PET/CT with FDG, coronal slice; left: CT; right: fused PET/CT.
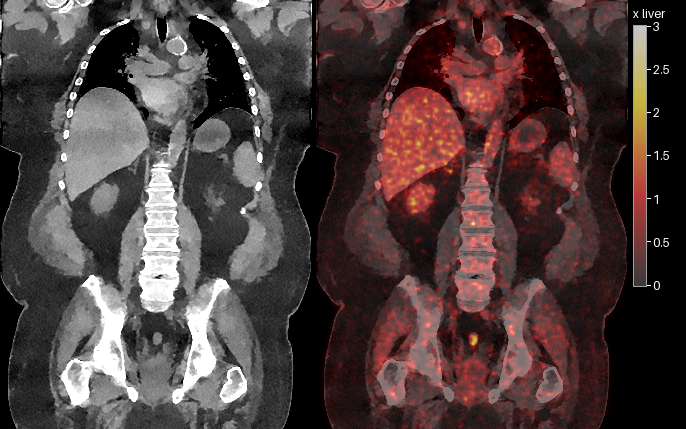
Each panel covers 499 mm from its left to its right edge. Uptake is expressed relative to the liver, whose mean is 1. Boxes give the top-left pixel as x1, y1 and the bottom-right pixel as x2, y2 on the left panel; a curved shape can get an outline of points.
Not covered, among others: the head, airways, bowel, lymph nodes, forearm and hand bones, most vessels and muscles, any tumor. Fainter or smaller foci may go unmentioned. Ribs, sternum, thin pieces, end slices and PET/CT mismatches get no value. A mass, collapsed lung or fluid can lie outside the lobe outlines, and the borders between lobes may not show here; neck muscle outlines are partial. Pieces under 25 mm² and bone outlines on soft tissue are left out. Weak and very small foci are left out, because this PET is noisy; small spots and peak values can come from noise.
The plane lies in the back part of the trunk.
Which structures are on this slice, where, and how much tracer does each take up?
The right adrenal gland is at x1=128 y1=158 x2=139 y2=173. Left kidney at x1=215 y1=196 x2=223 y2=205. Right kidney, x1=89 y1=181 x2=118 y2=213, mean uptake 1.1 times the liver's. Liver x1=65 y1=86 x2=148 y2=198: mean uptake on this slice 1.0 times the whole liver's mean. Left lower lobe, x1=194 y1=79 x2=249 y2=127, mean uptake 0.2 times the liver's. The right lower lobe is at x1=82 y1=71 x2=132 y2=97, mean uptake 0.2 times the liver's. Right middle lobe: x1=87 y1=64 x2=130 y2=80. Left upper lobe x1=189 y1=18 x2=242 y2=90: mean uptake 0.2 times the liver's. Right upper lobe, x1=88 y1=24 x2=137 y2=67, mean uptake 0.3 times the liver's. Spleen x1=234 y1=140 x2=257 y2=185: mean uptake 0.7 times the liver's. The stomach is at x1=194 y1=118 x2=230 y2=150, mean uptake 0.5 times the liver's. The left atrium is at x1=143 y1=78 x2=184 y2=112, mean uptake 0.9 times the liver's. Aorta x1=168 y1=120 x2=186 y2=165 and x1=166 y1=38 x2=184 y2=53: mean uptake 0.9 times the liver's. Portal and splenic vein: x1=224 y1=155 x2=226 y2=160. Pulmonary artery x1=130 y1=55 x2=167 y2=74 and x1=178 y1=55 x2=193 y2=69: mean uptake 0.6 times the liver's. Left gluteus medius, x1=214 y1=291 x2=249 y2=362, mean uptake 0.4 times the liver's. The right gluteus medius is at x1=56 y1=289 x2=92 y2=363, mean uptake 0.5 times the liver's. Left gluteus minimus at outline 210,329 213,331 213,335 223,351 225,356 224,359 219,358 214,350 209,335. The right gluteus minimus is at outline 96,310 103,321 101,338 95,347 82,354 81,357 75,358 75,355 80,353 94,330 94,325 96,324 94,314, mean uptake 0.4 times the liver's. The left psoas is at x1=177 y1=200 x2=199 y2=290, mean uptake 0.2 times the liver's. Left iliopsoas, x1=192 y1=285 x2=208 y2=305, mean uptake 0.2 times the liver's. Right iliopsoas, outline 136,209 142,211 140,264 135,271 132,282 126,289 121,307 116,310 110,307 104,297 100,281 109,281 118,290 124,290 124,283 120,277 122,243 124,242 127,226, mean uptake 0.2 times the liver's. Left ilium, acetabulum and ischium, outline 219,279 224,279 229,288 214,300 207,315 205,326 207,343 215,356 214,365 209,373 203,377 196,378 195,382 183,389 181,398 174,403 171,391 175,386 181,388 184,384 184,374 193,340 189,327 190,316 197,315 207,307 214,285, mean uptake 0.4 times the liver's. Right ilium and acetabulum outline 89,275 96,279 100,295 106,307 113,314 120,316 121,324 118,340 120,341 123,370 125,371 125,377 122,379 123,383 116,375 105,372 103,363 94,352 94,345 101,339 105,324 103,315 94,302 93,296 81,285: mean uptake 0.4 times the liver's. The right inferior pubic (ischiopubic) ramus and ischium are at x1=127 y1=386 x2=137 y2=400. Sacrum at x1=145 y1=304 x2=167 y2=310. The left femur is at x1=220 y1=366 x2=246 y2=402 and x1=208 y1=360 x2=215 y2=370, mean uptake 0.2 times the liver's. Right femur x1=62 y1=353 x2=106 y2=404: mean uptake 0.3 times the liver's. The right humerus is at x1=44 y1=0 x2=66 y2=7. Left scapula: x1=239 y1=0 x2=268 y2=7. Right scapula x1=58 y1=0 x2=90 y2=12: mean uptake 0.6 times the liver's. Vertebrae (parts of 7 levels), x1=156 y1=161 x2=165 y2=164 and x1=149 y1=168 x2=170 y2=184 and x1=145 y1=188 x2=176 y2=204 and x1=144 y1=210 x2=178 y2=227 and x1=143 y1=233 x2=179 y2=250 and x1=140 y1=255 x2=178 y2=274 and x1=138 y1=278 x2=177 y2=299, mean uptake 0.6 times the liver's. Right ribs: x1=118 y1=19 x2=128 y2=24 and x1=100 y1=29 x2=109 y2=34 and x1=88 y1=45 x2=93 y2=53 and x1=80 y1=61 x2=87 y2=68 and x1=75 y1=78 x2=81 y2=84 and x1=69 y1=93 x2=75 y2=99 and x1=68 y1=109 x2=72 y2=117 and x1=63 y1=130 x2=67 y2=138 and x1=61 y1=153 x2=65 y2=160 and x1=59 y1=180 x2=64 y2=189. The left ribs are at x1=197 y1=14 x2=208 y2=19 and x1=220 y1=26 x2=228 y2=30 and x1=232 y1=44 x2=237 y2=49 and x1=238 y1=58 x2=243 y2=64 and x1=243 y1=73 x2=248 y2=79 and x1=249 y1=89 x2=254 y2=95 and x1=251 y1=105 x2=256 y2=114 and x1=255 y1=126 x2=259 y2=137 and x1=257 y1=153 x2=260 y2=162 and x1=255 y1=183 x2=260 y2=189 and x1=240 y1=208 x2=243 y2=213.
There is increased uptake at x1=155 y1=338 x2=159 y2=344 (peak uptake 2.7 times the liver's mean).